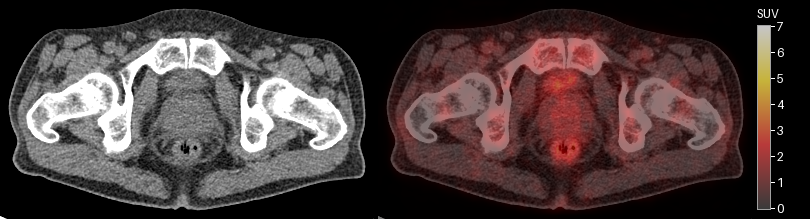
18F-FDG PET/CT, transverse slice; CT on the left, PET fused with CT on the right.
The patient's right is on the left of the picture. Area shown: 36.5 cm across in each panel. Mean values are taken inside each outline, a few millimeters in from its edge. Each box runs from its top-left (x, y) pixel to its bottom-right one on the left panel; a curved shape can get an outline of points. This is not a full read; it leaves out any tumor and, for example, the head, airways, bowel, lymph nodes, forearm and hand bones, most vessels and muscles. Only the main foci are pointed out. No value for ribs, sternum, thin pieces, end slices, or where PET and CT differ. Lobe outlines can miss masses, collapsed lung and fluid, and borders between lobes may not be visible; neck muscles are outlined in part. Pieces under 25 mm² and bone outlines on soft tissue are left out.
Pelvic level.
The bladder is at (166, 70) to (205, 89), SUV up to 3.1 here. Left femoral artery: (265, 47) to (275, 58). Right femoral artery at (103, 41) to (115, 52). The left femoral vein is at (251, 49) to (264, 60). The right femoral vein is at (116, 46) to (124, 54). Left gluteus maximus, (200, 150) to (338, 197), mean SUV 0.5. Right gluteus maximus, (31, 144) to (164, 195), mean SUV 0.6. Left iliopsoas muscle (279, 55) to (312, 88): mean SUV 0.7. Right iliopsoas muscle, (70, 47) to (101, 71), mean SUV 0.7. The left acetabulum and ischium are at (240, 83) to (272, 152), mean SUV 1.2. The left pubis is at (190, 38) to (229, 74), mean SUV 1.8. Right acetabulum, ischium and pubis outline (162, 38) (183, 39) (186, 63) (183, 68) (179, 66) (163, 74) (147, 65) (136, 70) (130, 84) (129, 145) (123, 151) (107, 152) (99, 118) (116, 104) (124, 103) (127, 93) (120, 72): mean SUV 1.5. Left femur (256, 76) to (346, 150): mean SUV 0.7. Right femur, (27, 71) to (118, 142), mean SUV 0.6.